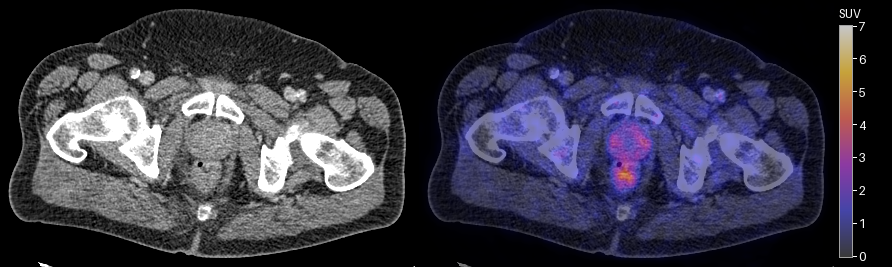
18F-FDG PET/CT, axial view; CT on the left, PET fused with CT on the right.
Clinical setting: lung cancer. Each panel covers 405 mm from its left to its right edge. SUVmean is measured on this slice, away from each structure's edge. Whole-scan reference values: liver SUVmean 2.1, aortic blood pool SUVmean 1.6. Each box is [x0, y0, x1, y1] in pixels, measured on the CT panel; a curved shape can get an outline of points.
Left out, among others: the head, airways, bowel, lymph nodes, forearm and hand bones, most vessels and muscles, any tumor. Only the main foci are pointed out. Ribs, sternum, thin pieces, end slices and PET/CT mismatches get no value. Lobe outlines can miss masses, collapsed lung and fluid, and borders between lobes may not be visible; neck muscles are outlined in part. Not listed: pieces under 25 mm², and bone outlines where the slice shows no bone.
Pelvic level.
Left femoral artery at [297, 92, 304, 98]. The right femoral artery is at [130, 68, 139, 78]. The left femoral vein is at [287, 90, 293, 97]. Right femoral vein: [140, 72, 153, 84]. The left gluteus maximus is at [222, 189, 378, 238], SUVmean 0.5. Right gluteus maximus [39, 162, 179, 231]: SUVmean 0.5. Left iliopsoas [310, 107, 338, 132]: SUVmean 0.8. Right iliopsoas, [93, 75, 127, 95], SUVmean 0.9. Left ischium, [259, 142, 292, 192], SUVmean 1.1. Left pubic bone, [216, 95, 242, 123], SUVmean 1.0. The right acetabulum and ischium are at [120, 125, 161, 177], SUVmean 1.2. Right pubic bone [182, 92, 213, 115]: SUVmean 1.3. The coccyx or lowest sacrum is at [197, 205, 210, 220]. Left femur, [281, 124, 373, 191], SUVmean 0.7. The right femur is at [47, 95, 145, 162], SUVmean 0.9.
There is also increased uptake at [201, 170, 211, 179] (peak SUV 5.0 in this picture), outside the named organs.